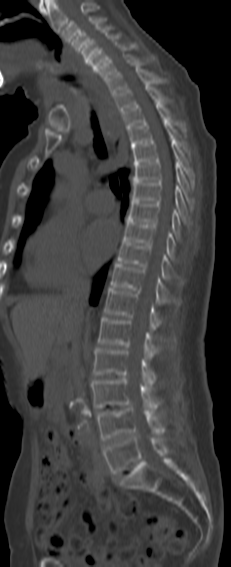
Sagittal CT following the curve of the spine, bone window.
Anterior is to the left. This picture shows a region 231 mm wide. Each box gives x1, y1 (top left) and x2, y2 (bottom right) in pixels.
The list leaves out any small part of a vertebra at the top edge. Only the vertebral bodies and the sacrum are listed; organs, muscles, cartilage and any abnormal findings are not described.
Vertebral bodies, top to bottom:
C2: x1=45 y1=0 x2=67 y2=32 (cut by the top edge)
C3: x1=61 y1=24 x2=77 y2=40
C4: x1=73 y1=34 x2=87 y2=48
C5: x1=83 y1=43 x2=96 y2=56
C6: x1=89 y1=52 x2=106 y2=66
C7: x1=97 y1=63 x2=115 y2=76
T1: x1=107 y1=75 x2=126 y2=91
T2: x1=115 y1=92 x2=133 y2=107
T3: x1=123 y1=108 x2=141 y2=125
T4: x1=130 y1=126 x2=149 y2=143
T5: x1=134 y1=144 x2=157 y2=161
T6: x1=135 y1=163 x2=160 y2=179
T7: x1=134 y1=183 x2=160 y2=200
T8: x1=130 y1=203 x2=158 y2=223
T9: x1=125 y1=224 x2=152 y2=242
T10: x1=119 y1=243 x2=149 y2=266
T11: x1=111 y1=267 x2=143 y2=288
T12: x1=105 y1=291 x2=135 y2=314
L1: x1=99 y1=318 x2=130 y2=344
L2: x1=94 y1=349 x2=126 y2=374
L3: x1=92 y1=381 x2=127 y2=406
L4: x1=97 y1=409 x2=133 y2=437
L5: x1=104 y1=441 x2=138 y2=470
Sacrum and coccyx: x1=120 y1=456 x2=211 y2=557